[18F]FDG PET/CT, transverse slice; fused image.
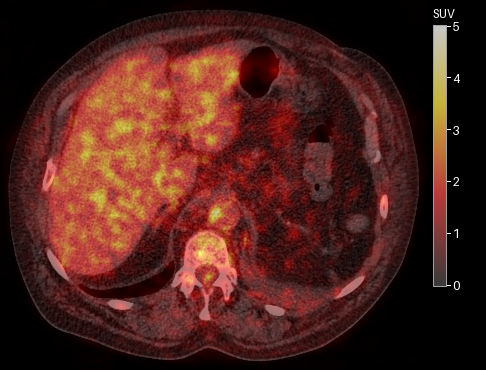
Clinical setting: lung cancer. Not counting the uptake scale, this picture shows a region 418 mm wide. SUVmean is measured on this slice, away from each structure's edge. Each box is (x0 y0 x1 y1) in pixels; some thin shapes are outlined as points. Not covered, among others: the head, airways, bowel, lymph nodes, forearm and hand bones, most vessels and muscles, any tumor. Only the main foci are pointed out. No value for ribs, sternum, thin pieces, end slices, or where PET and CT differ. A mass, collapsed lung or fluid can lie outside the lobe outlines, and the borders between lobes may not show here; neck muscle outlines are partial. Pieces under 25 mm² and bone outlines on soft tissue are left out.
Lower chest and upper abdomen.
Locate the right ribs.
At (43 161 55 191) and (48 252 68 280) and (172 269 184 285) and (109 301 131 309).
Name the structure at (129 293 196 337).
Right deep back muscles, SUVmean 0.8.
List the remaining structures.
Right adrenal gland: (153 207 172 232)
Aorta: (208 201 239 229); SUVmean 2.4, similar to the liver
Inferior vena cava: (157 181 185 203); SUVmean 2.6, above the liver
Vertebrae (parts of two levels): (182 232 232 300) and (200 290 212 318); SUVmean 2.3
Right lower lobe: outline 171,264 172,274 158,289 147,294 103,297 85,291 104,292 139,284 164,272
Stomach: (236 44 322 114) and (273 172 298 194) and (285 141 298 152); SUVmean 0.7, well below the liver
Left deep back muscles: (214 298 275 338); SUVmean 0.7
Left ribs: (371 153 379 161) and (380 196 387 218) and (229 269 236 283) and (334 278 362 298) and (265 305 282 314)
Liver: (48 47 198 274) and (173 39 258 152); SUVmean 2.2
Portal and splenic vein: (160 121 182 152)